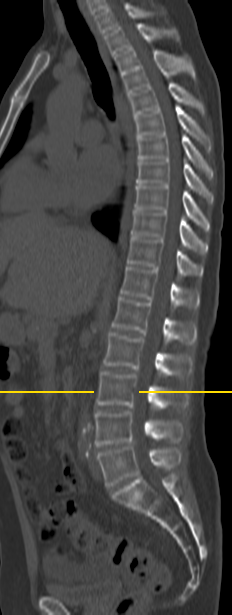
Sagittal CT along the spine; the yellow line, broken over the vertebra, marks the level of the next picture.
The line crosses the L3 vertebral body.
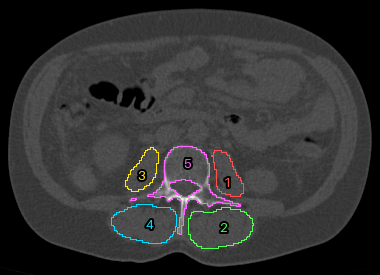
Transverse CT slice, bone window.
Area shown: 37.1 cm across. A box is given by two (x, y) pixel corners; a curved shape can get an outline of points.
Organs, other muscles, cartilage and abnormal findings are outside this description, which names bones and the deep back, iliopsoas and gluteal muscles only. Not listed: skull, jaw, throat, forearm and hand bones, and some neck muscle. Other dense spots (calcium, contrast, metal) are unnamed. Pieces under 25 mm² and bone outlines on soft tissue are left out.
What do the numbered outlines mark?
1: left psoas
2: left deep back muscles
3: right psoas
4: right deep back muscles
5: L3 vertebra